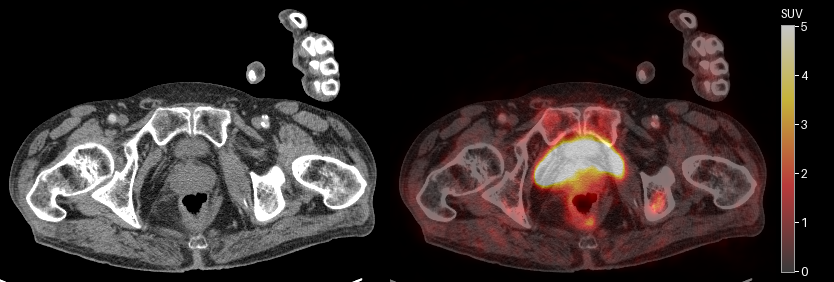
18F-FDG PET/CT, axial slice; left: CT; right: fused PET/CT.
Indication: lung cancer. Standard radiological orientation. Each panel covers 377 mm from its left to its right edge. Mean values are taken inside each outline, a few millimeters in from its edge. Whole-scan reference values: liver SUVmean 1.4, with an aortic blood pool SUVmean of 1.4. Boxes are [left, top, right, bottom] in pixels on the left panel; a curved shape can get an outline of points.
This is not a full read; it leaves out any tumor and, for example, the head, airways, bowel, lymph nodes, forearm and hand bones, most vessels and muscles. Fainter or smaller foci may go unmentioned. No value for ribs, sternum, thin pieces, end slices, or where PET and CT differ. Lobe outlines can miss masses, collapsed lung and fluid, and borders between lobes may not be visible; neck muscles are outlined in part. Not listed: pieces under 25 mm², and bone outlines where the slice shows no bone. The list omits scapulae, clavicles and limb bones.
Pelvic level.
Left iliac or femoral artery at [261, 115, 268, 125]. Right iliac or femoral artery: [109, 114, 115, 122]. The left iliac or femoral vein is at [252, 118, 260, 125]. Right iliac or femoral vein at [118, 115, 128, 123]. Left gluteus maximus, [219, 215, 349, 257], SUVmean 0.4. Right gluteus maximus, [45, 221, 175, 263], SUVmean 0.5. Left iliopsoas, [281, 124, 312, 146], SUVmean 0.3. The right iliopsoas is at [75, 120, 103, 137], SUVmean 0.3. Left hip bone [250, 170, 283, 220] and [193, 107, 231, 145]: SUVmean 1.2. Right hip bone outline 159,107 188,110 189,128 181,129 161,145 148,133 138,140 137,169 131,189 132,209 138,226 133,226 111,208 93,199 92,195 116,172 122,171 127,162 122,143 134,137: SUVmean 0.8. The coccyx or lowest sacrum is at [190, 243, 204, 248].
There is increased uptake at [145, 138, 232, 185] (peak above SUV 5, the top of the scale).